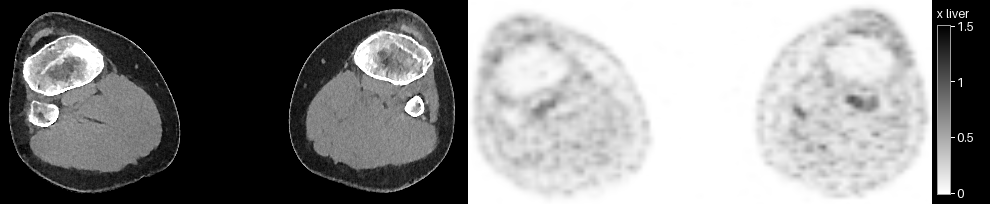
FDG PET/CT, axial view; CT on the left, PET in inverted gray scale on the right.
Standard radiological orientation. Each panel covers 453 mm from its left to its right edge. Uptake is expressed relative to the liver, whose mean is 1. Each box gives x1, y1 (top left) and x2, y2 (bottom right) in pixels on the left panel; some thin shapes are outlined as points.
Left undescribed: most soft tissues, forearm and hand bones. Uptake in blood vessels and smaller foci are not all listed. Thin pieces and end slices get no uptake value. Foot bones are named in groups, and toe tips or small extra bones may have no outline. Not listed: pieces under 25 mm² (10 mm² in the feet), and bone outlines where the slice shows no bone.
At or near the knees.
[{"structure": "left fibula", "location": "x1=406 y1=96 x2=424 y2=116", "uptake": "about 0.2 x liver"}, {"structure": "right fibula", "location": "x1=28 y1=101 x2=58 y2=126", "uptake": "about 0.1 x liver"}, {"structure": "left tibia", "location": "x1=354 y1=30 x2=431 y2=84", "uptake": "about 0.1 x liver"}, {"structure": "right tibia", "location": "x1=24 y1=34 x2=103 y2=95", "uptake": "about 0.1 x liver"}]